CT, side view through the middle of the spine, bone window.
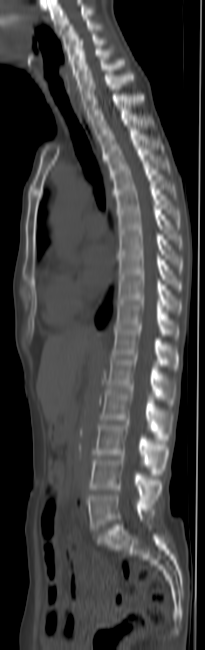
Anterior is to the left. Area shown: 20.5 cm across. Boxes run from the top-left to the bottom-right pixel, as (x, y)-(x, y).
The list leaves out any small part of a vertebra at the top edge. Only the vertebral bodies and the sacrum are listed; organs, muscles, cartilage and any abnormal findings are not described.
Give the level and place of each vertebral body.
Vertebral bodies, top to bottom:
- C2: (47, 0)-(69, 34) (cut by the top edge)
- C3: (63, 29)-(76, 44)
- C4: (68, 44)-(82, 56)
- C5: (71, 58)-(86, 70)
- C6: (77, 70)-(92, 84)
- C7: (80, 84)-(94, 99)
- T1: (87, 104)-(99, 114)
- T2: (93, 118)-(108, 134)
- T3: (101, 138)-(116, 154)
- T4: (108, 155)-(126, 171)
- T5: (112, 170)-(133, 189)
- T6: (116, 190)-(138, 209)
- T7: (118, 210)-(141, 229)
- T8: (119, 233)-(142, 254)
- T9: (119, 255)-(143, 274)
- T10: (118, 280)-(143, 299)
- T11: (116, 305)-(142, 329)
- T12: (114, 330)-(137, 354)
- L1: (109, 360)-(135, 384)
- L2: (102, 395)-(130, 419)
- L3: (96, 425)-(127, 454)
- L4: (90, 460)-(122, 489)
- L5: (88, 495)-(118, 526)
- Sacrum and coccyx: (97, 525)-(182, 634)